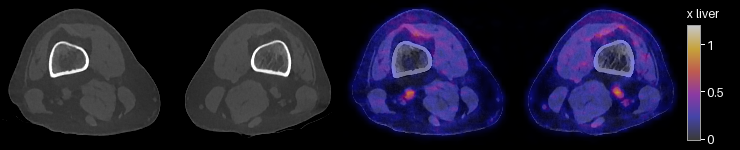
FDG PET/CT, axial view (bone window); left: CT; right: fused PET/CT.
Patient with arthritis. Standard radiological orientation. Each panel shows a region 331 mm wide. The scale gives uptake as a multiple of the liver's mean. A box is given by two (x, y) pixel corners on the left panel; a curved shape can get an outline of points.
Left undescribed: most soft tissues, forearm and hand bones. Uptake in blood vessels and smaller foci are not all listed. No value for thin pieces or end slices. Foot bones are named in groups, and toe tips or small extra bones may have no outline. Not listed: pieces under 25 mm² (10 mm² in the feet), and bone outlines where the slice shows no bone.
Thigh level.
Anatomy and uptake:
- Left femur: (250, 39)-(292, 76); mean uptake 0.1 times the liver's
- Right femur: (49, 41)-(89, 76); mean uptake 0.1 times the liver's